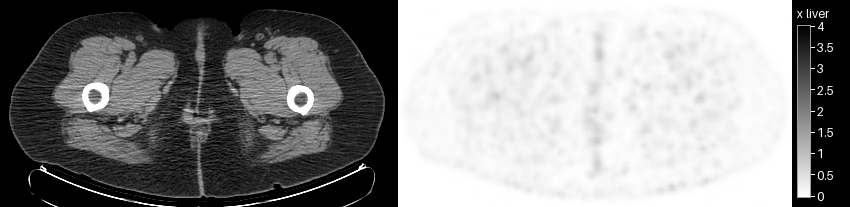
PET/CT with FDG, axial slice; CT on the left, PET in inverted gray scale on the right.
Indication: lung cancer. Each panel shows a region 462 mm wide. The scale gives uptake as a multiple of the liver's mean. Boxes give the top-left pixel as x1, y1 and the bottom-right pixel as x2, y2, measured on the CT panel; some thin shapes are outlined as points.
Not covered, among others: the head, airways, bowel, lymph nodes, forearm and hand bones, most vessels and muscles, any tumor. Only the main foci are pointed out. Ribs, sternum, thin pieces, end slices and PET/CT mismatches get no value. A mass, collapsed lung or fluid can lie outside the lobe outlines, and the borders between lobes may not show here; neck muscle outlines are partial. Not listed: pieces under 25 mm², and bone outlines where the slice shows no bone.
Upper thighs.
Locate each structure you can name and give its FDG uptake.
| Structure | Location | Uptake |
|---|---|---|
| left gluteus maximus | x1=267 y1=120 x2=327 y2=160 | mean uptake 0.2 times the liver's |
| right gluteus maximus | x1=66 y1=120 x2=142 y2=161 | mean uptake 0.2 times the liver's |
| left femur | x1=287 y1=85 x2=313 y2=114 | mean uptake 0.3 times the liver's |
| right femur | x1=82 y1=82 x2=108 y2=111 | mean uptake 0.5 times the liver's |